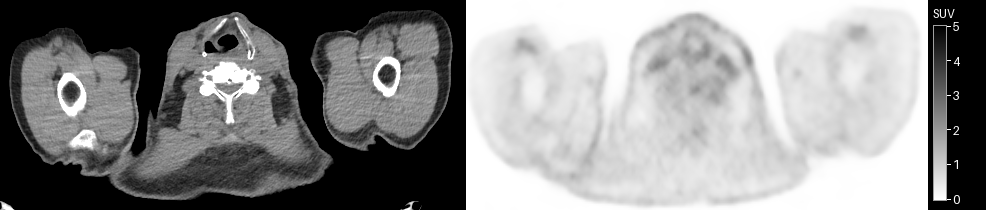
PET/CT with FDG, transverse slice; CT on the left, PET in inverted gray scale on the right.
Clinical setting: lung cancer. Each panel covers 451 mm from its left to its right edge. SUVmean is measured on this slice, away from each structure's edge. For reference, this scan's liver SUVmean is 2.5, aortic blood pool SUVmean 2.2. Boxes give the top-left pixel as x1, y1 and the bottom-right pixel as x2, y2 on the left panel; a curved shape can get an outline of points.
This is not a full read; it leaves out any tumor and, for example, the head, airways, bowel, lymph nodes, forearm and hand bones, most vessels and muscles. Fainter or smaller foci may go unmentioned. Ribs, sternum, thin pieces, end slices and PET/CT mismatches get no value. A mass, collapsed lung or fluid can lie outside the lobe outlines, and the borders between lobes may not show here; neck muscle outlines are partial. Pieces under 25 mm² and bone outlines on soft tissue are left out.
Level of the middle cervical spine.
[{"structure": "left humerus", "location": "x1=373 y1=56 x2=399 y2=96", "uptake": "SUVmean 0.4"}, {"structure": "right humerus", "location": "x1=58 y1=72 x2=85 y2=116", "uptake": "SUVmean 0.4"}, {"structure": "right scapula", "location": "x1=71 y1=130 x2=93 y2=146"}, {"structure": "cervical vertebrae (parts of two levels)", "location": "outline 221,63 233,63 240,69 252,70 259,77 255,80 256,91 244,91 237,96 246,82 253,82 250,74 246,74 243,81 213,83 213,88 230,103 230,110 215,93 200,92 202,86 210,86 213,80 211,74 203,72 209,72 and x1=203 y1=80 x2=211 y2=85 and x1=222 y1=94 x2=234 y2=103 and x1=226 y1=111 x2=233 y2=122", "uptake": "SUVmean 1.3"}]